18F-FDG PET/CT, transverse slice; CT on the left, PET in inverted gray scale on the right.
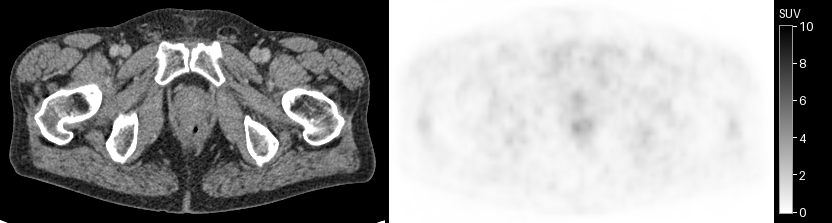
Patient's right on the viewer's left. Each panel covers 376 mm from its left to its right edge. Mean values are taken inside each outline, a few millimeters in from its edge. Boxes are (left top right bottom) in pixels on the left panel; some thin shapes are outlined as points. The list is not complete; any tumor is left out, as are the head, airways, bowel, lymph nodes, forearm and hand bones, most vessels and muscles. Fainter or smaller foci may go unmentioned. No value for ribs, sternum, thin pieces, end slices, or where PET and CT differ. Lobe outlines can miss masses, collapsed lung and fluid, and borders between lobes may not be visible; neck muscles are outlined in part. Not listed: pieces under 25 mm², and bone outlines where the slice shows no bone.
The slice passes through the pelvis.
Structures:
- Left femoral artery: (261 49 270 59)
- Right femoral artery: (111 45 119 55)
- Left femoral vein: (251 48 260 59)
- Right femoral vein: (120 45 130 56)
- Left gluteus maximus: (206 143 353 195); SUVmean about 0.6
- Right gluteus maximus: (34 145 171 195); SUVmean about 0.6
- Left iliopsoas: (271 56 305 82); SUVmean about 0.9
- Right iliopsoas: (77 52 108 76); SUVmean about 0.9
- Left ischium: (244 116 278 166); SUVmean about 1.2
- Left pubic bone: (190 42 224 86); SUVmean about 1.5
- Right ischium: (106 113 137 163); SUVmean about 1.0
- Right pubic bone: (155 42 188 86); SUVmean about 1.6
- Left femur: (281 88 343 145); SUVmean about 0.4
- Right femur: (35 83 102 144); SUVmean about 0.4